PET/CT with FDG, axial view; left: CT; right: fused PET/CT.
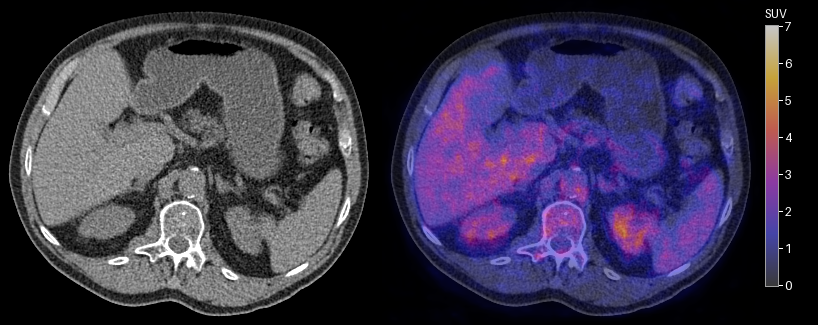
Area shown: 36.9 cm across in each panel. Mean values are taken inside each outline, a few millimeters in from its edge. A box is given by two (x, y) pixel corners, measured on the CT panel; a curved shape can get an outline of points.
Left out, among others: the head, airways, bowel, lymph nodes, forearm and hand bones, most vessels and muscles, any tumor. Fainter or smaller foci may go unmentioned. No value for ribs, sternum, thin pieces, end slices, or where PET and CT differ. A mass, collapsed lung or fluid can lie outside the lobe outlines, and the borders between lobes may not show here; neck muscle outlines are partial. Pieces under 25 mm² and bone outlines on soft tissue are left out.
The slice passes through the abdomen.
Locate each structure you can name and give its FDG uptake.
Outlined structures:
- Left adrenal gland: (216, 175)-(238, 194)
- Right adrenal gland: (126, 181)-(147, 192)
- Left kidney: (226, 207)-(259, 254); SUVmean 3.5
- Right kidney: (80, 206)-(133, 239); SUVmean 2.6
- Liver: (32, 50)-(175, 225); SUVmean 2.4
- Pancreas: (188, 109)-(227, 140); SUVmean 1.5
- Spleen: (257, 169)-(341, 273); SUVmean 2.0
- Stomach: (136, 38)-(284, 179); SUVmean 0.9
- Aorta: (179, 169)-(205, 197); SUVmean 2.2
- Inferior vena cava: (136, 160)-(162, 180); SUVmean 2.3
- Portal and splenic vein: (109, 123)-(164, 140) and (266, 193)-(276, 203); SUVmean 1.9
- Left deep back muscles: (183, 267)-(262, 302); SUVmean 0.7
- Right deep back muscles: (89, 260)-(168, 289); SUVmean 0.8
- Right psoas: (148, 226)-(155, 236)
- Vertebrae (parts of two levels): (136, 201)-(204, 271) and (186, 261)-(190, 266); SUVmean 2.4
- Right ribs: (25, 149)-(30, 176) and (42, 227)-(59, 245) and (109, 257)-(127, 263)
- Left ribs: (340, 137)-(350, 154) and (337, 200)-(348, 226) and (285, 264)-(307, 276) and (222, 268)-(236, 279)
Increased uptake in or close to the left kidney lies at (233, 222)-(245, 237); peak SUV 4.8 in this picture.